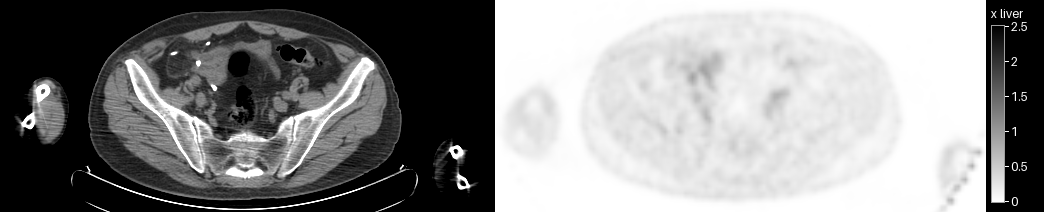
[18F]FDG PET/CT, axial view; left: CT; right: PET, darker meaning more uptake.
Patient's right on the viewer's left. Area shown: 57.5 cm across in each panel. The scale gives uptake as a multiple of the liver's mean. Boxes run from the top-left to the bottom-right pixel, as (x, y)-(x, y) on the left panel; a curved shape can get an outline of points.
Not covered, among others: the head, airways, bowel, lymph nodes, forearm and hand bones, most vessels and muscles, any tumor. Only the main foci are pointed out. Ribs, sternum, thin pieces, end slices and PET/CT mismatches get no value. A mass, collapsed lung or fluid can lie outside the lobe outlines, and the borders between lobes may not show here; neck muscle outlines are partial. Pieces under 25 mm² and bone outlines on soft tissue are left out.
Pelvic level.
Left iliac artery at (282, 92)-(288, 99). Right iliac artery: (192, 76)-(200, 85). Left iliac vein at (274, 100)-(287, 111). Right iliac vein: (196, 94)-(205, 105). The left paraspinal muscles are at (252, 177)-(270, 186). Right paraspinal muscles at (217, 174)-(240, 186). The left gluteus maximus is at outline (349, 145) (354, 147) (352, 152) (320, 176) (297, 186) (288, 183) (312, 161), about 0.2 x liver. Right gluteus maximus outline (128, 142) (140, 144) (186, 166) (196, 174) (202, 184) (189, 185) (147, 163) (127, 149): about 0.3 x liver. The left gluteus medius is at outline (376, 85) (382, 89) (383, 103) (375, 128) (316, 155) (310, 155) (318, 140) (367, 103), about 0.2 x liver. The right gluteus medius is at outline (109, 82) (114, 84) (133, 112) (169, 136) (174, 144) (173, 150) (122, 137) (111, 128) (105, 107) (105, 90), about 0.3 x liver. Left gluteus minimus at outline (369, 76) (370, 86) (365, 101) (328, 126) (328, 121) (336, 113) (357, 98). Right gluteus minimus, outline (120, 71) (125, 73) (131, 90) (158, 117) (161, 124) (142, 114) (123, 96) (117, 84), about 0.3 x liver. The left iliopsoas muscle is at (288, 66)-(353, 110), about 0.2 x liver. The right iliopsoas muscle is at (147, 71)-(193, 107), about 0.3 x liver. Left iliac bone outline (363, 58) (370, 60) (373, 68) (365, 76) (356, 97) (323, 124) (301, 162) (292, 171) (282, 175) (282, 165) (292, 142) (294, 118) (328, 104) (340, 92): about 0.2 x liver. Right iliac bone outline (128, 59) (143, 71) (162, 100) (192, 118) (191, 123) (203, 158) (202, 172) (191, 166) (164, 121) (137, 96) (125, 64): about 0.3 x liver. Sacrum (195, 118)-(292, 177): about 0.3 x liver.